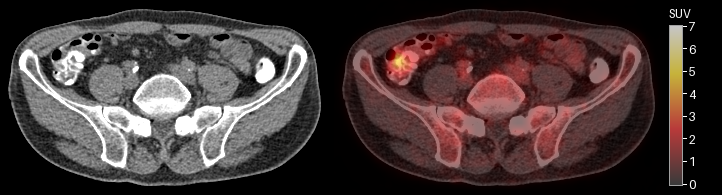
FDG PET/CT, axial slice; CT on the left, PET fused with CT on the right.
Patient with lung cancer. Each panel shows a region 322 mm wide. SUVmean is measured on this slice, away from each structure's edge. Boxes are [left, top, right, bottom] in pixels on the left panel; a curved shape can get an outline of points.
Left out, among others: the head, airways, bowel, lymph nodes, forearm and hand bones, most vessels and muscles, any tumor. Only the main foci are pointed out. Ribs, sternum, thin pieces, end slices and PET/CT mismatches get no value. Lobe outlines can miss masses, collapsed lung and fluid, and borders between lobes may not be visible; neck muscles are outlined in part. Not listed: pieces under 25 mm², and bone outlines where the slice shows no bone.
Pelvis.
The left iliac artery is at [183, 59, 196, 71]. Right iliac artery: [123, 61, 138, 72]. Left iliac vein, [169, 64, 196, 84], SUVmean about 1.6. Right iliac vein: [125, 73, 138, 89]. The left deep back muscles are at [171, 139, 198, 172], SUVmean about 0.6. Right deep back muscles [129, 139, 159, 171]: SUVmean about 0.6. The left gluteus maximus is at [228, 147, 259, 161]. Right gluteus maximus, [54, 141, 101, 168], SUVmean about 0.5. The left gluteus medius is at outline 303,73 304,88 295,111 284,125 244,148 232,148 229,141 240,122 278,98, SUVmean about 0.6. Right gluteus medius outline 23,76 88,124 98,136 98,146 88,148 38,121 29,108: SUVmean about 0.6. Left iliopsoas, [197, 64, 278, 104], SUVmean about 0.7. The right iliopsoas is at [57, 65, 124, 103], SUVmean about 0.6. The left ilium is at outline 294,44 305,50 304,64 295,80 235,121 222,147 224,155 206,166 200,151 203,133 222,118 225,107 241,107 264,96 285,74 289,50, SUVmean about 1.3. The right ilium is at outline 26,49 36,55 39,72 55,92 77,104 101,107 102,117 118,129 127,142 124,168 103,160 102,139 84,115 40,88 20,68 20,56, SUVmean about 1.3. Sacrum [103, 107, 150, 132] and [177, 105, 221, 132]: SUVmean about 1.5. The vertebra is at [134, 75, 190, 112] and [177, 129, 187, 134] and [140, 132, 150, 135], SUVmean about 1.7.